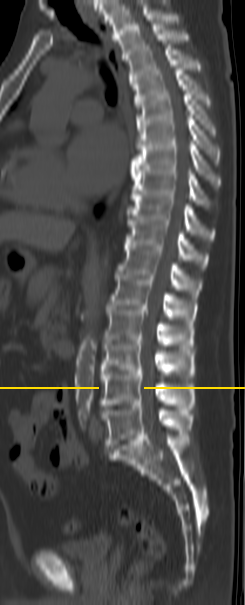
The yellow line on this side view shows where the following axial slice lies.
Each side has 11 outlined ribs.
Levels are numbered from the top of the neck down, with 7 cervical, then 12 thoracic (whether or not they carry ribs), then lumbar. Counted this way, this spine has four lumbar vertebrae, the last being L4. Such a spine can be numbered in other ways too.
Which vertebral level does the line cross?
Level: L3.
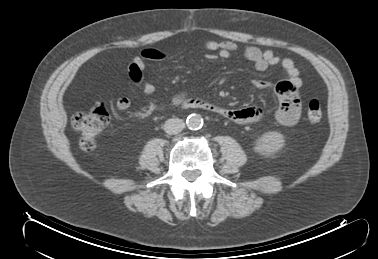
CT, axial slice, soft-tissue window.
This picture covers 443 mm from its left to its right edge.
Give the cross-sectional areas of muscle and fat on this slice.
Visceral fat: 312 cm²
Skeletal muscle: 162 cm², mean density 14 HU
Subcutaneous fat: 335 cm²